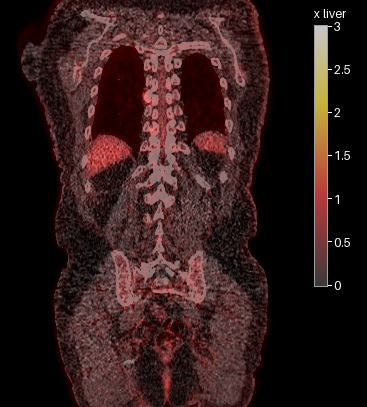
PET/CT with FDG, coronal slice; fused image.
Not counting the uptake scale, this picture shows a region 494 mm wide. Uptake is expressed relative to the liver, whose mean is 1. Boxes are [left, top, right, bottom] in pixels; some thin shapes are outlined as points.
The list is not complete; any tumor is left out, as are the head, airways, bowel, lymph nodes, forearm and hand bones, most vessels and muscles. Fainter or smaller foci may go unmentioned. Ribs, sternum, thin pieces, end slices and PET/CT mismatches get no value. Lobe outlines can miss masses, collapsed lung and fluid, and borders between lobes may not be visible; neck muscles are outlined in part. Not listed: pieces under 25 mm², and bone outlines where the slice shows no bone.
The plane lies in the back part of the trunk.
| Structure | Location | Uptake |
|---|---|---|
| liver | [86, 136, 129, 178] | here 0.9 times the whole liver's mean |
| lower lobe of the left lung | [180, 54, 223, 144] | about 0.3 x liver |
| lower lobe of the right lung | [91, 59, 143, 157] | about 0.3 x liver |
| upper lobe of the right lung | [101, 45, 137, 77] | about 0.4 x liver |
| spleen | [194, 132, 225, 154] | about 0.8 x liver |
| left paraspinal muscles | [165, 173, 206, 258] and [163, 19, 184, 46] | about 0.3 x liver |
| right paraspinal muscles | [121, 198, 152, 261] and [138, 19, 157, 46] | about 0.3 x liver |
| left gluteus maximus | [196, 275, 248, 402] | about 0.3 x liver |
| right gluteus maximus | [71, 285, 134, 406] | about 0.3 x liver |
| left gluteus medius | [203, 255, 220, 295] | about 0.2 x liver |
| right gluteus medius | [98, 256, 114, 304] | about 0.2 x liver |
| left iliac bone | [188, 250, 205, 302] | about 0.5 x liver |
| right iliac bone | [111, 250, 132, 305] | about 0.5 x liver |
| right ischium | [124, 360, 131, 362] | - |
| sacrum | [151, 272, 190, 298] and [131, 265, 153, 301] and [165, 268, 173, 274] | about 0.5 x liver |
| left scapula | outline 216,18 219,18 221,19 218,23 218,30 220,32 220,34 221,36 224,40 228,42 228,43 230,45 231,45 232,47 232,49 234,51 235,60 237,64 237,68 239,70 240,75 243,79 243,84 242,85 240,84 238,84 235,78 235,67 234,66 234,59 233,58 233,54 232,53 232,51 230,50 228,47 226,46 226,44 224,43 224,42 221,39 221,37 218,31 218,29 216,28 216,26 214,24 213,24 213,23 211,21 211,19 215,19 | - |
| right scapula | outline 83,10 87,10 93,15 101,16 102,18 113,19 111,24 101,35 100,39 98,38 104,31 104,23 98,19 82,15 81,13 and outline 90,41 93,41 89,45 87,51 87,60 81,67 79,81 76,84 73,78 73,69 75,66 80,66 84,62 86,58 87,45 | about 0.4 x liver |
| vertebrae (parts of 15 levels) | [158, 25, 161, 33] and [154, 37, 166, 47] and [144, 44, 178, 59] and [151, 59, 156, 71] and [165, 60, 172, 71] and [152, 78, 157, 90] and [166, 78, 170, 88] and [166, 94, 171, 103] and [152, 95, 157, 104] and [166, 107, 172, 118] and [152, 110, 157, 118] and [166, 120, 175, 135] and [151, 123, 157, 135] and [165, 136, 175, 160] and [149, 138, 159, 157] and [146, 154, 178, 182] and [144, 174, 152, 186] and [171, 177, 176, 188] and [137, 183, 141, 186] and [150, 184, 167, 205] and [144, 195, 149, 202] and [169, 196, 173, 204] and [153, 205, 162, 219] and [143, 214, 147, 220] and [155, 223, 162, 236] and [153, 239, 162, 251] and outline 158,255 161,255 161,257 166,262 170,262 170,264 173,266 176,262 175,267 167,263 155,263 149,268 144,267 144,264 156,261 | about 0.5 x liver |
| right ribs | [117, 35, 123, 39] and [135, 45, 143, 53] and [101, 50, 110, 59] and [144, 59, 150, 69] and [94, 67, 101, 77] and [146, 75, 150, 85] and [91, 86, 97, 96] and [144, 89, 151, 101] and [144, 104, 150, 116] and [88, 105, 93, 116] and [143, 122, 149, 131] and [85, 126, 90, 138] and [140, 142, 146, 150] and [82, 155, 86, 166] and [132, 167, 142, 176] and [85, 182, 89, 191] | - |
| left ribs | [180, 41, 209, 50] and [173, 59, 180, 68] and [210, 59, 220, 68] and [171, 73, 178, 84] and [220, 78, 226, 88] and [172, 89, 178, 99] and [224, 98, 229, 109] and [174, 105, 181, 113] and [225, 120, 231, 131] and [176, 122, 184, 129] and [178, 143, 189, 153] and [228, 146, 233, 157] and [219, 171, 225, 181] and [196, 176, 208, 189] | - |